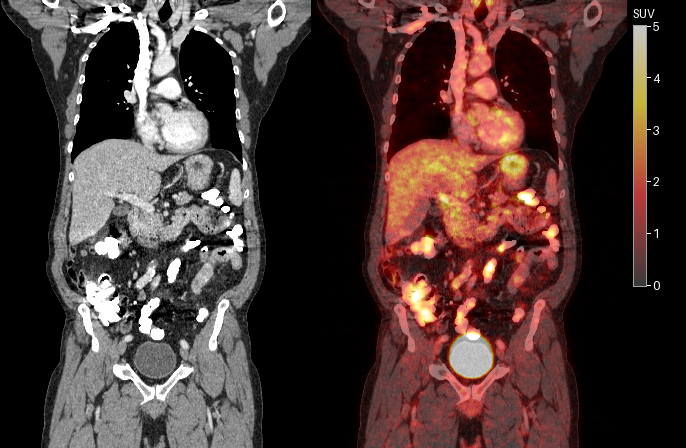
[18F]FDG PET/CT, coronal slice; left: CT; right: fused PET/CT.
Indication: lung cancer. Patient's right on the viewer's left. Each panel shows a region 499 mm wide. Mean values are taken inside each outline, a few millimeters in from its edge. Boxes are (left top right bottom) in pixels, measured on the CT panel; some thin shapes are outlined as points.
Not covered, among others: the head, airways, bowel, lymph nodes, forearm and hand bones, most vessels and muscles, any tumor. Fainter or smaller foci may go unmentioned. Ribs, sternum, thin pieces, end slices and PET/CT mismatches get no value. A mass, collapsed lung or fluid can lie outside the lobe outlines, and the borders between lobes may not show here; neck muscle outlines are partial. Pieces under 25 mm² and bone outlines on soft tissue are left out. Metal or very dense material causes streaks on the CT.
The plane lies in the middle of the trunk.
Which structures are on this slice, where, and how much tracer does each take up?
On this slice:
- Bladder: (134 342 174 378); peak above the display maximum of SUV 5
- Gallbladder: (113 206 126 215); mean SUV 0.7, well below the liver
- Liver: (68 138 181 244); mean SUV 2.3
- Lower lobe of the left lung: (211 136 241 160); mean SUV 0.2, well below the liver
- Lower lobe of the right lung: (71 112 131 161); mean SUV 0.4, well below the liver
- Middle lobe of the right lung: (79 95 132 124); mean SUV 0.4, well below the liver
- Upper lobe of the left lung: (180 31 238 139); mean SUV 0.4, well below the liver
- Upper lobe of the right lung: (80 21 139 103); mean SUV 0.4, well below the liver
- Pancreas: (136 211 161 238) and (176 192 191 204); mean SUV 2.1, similar to the liver
- Spleen: (229 168 241 205)
- Stomach with its contents: (183 153 212 189); mean SUV 2.9; in or next to it: SUV up to 4.8 here
- Left lobe of the thyroid: (169 0 182 27); mean SUV 1.4, below the liver
- Right lobe of the thyroid: (149 0 157 19)
- Heart muscle: outline 186,106 203,112 208,123 207,139 196,150 190,150 189,152 169,150 163,142 164,138 175,146 189,146 200,137 200,131 202,130 200,120 192,113 179,111; mean SUV 1.6, below the liver
- Left atrium: (162 121 170 135) and (171 111 176 115)
- Right atrium: (135 108 157 141); mean SUV 1.4, below the liver
- Left ventricle: (165 112 201 145); mean SUV 2.4, similar to the liver
- Aorta: (153 54 174 75) and (157 104 170 116); mean SUV 1.9, below the liver
- Left common iliac artery: (151 275 159 287)
- Left iliac artery: (180 339 187 347)
- Right common iliac artery: (135 264 154 287); mean SUV 2.3, similar to the liver
- Right iliac artery: (124 333 131 340)
- Left external iliac or femoral vein: (180 347 187 359)
- Right iliac or femoral vein: (118 340 126 353)
- IVC: (141 138 154 152)
- Portal or splenic vein: outline 112,191 138,196 141,200 150,203 153,206 153,210 144,210 125,199 106,194 and (172 194 177 197); mean SUV 2.6 away from the focus, similar to the liver
- Pulmonary artery: (150 76 179 97); mean SUV 2.1, similar to the liver
- Left gluteus medius: (233 331 236 338)
- Left gluteus minimus: (220 315 231 349); mean SUV 0.7
- Right gluteus minimus: (77 322 81 332)
- Left iliopsoas muscle: (190 308 221 396); mean SUV 0.8
- Right iliopsoas muscle: (93 322 116 366) and (83 375 101 398); mean SUV 0.8
- Left pubis: outline 182,364 188,367 192,365 192,371 176,380 168,390 164,400 157,398 155,394 157,385 164,384; mean SUV 1.5
- Left iliac bone: outline 224,298 228,300 228,304 223,311 220,327 215,337 217,345 211,351 209,349 209,340 218,317 218,303; mean SUV 1.6
- Right pelvic bone: outline 115,363 119,365 128,364 140,381 153,389 152,398 141,403 143,395 133,380 129,378 122,379 113,373 112,365; mean SUV 1.3
- Right iliac bone: outline 80,303 84,303 88,307 93,336 97,342 96,351 92,349 92,335 86,331 82,315 77,309; mean SUV 1.5
- Left clavicle: (195 8 207 19)
- Right clavicle: (119 3 129 12)
- Left humerus: (268 0 284 26); mean SUV 0.6
- Right humerus: (42 0 57 7)
- Right ribs: (119 18 131 20) and (101 27 109 32) and (89 42 95 47) and (82 54 87 60) and (80 74 83 82) and (77 93 81 103) and (74 114 79 124) and (68 141 71 150) and (69 171 72 179)
- Left ribs: (194 26 206 32) and (216 38 221 43) and (229 51 234 56) and (233 65 237 73) and (233 88 237 96) and (235 108 239 118) and (238 130 243 141) and (243 158 246 167) and (244 189 248 195)
On PET there is increased uptake at (133 333 175 376), in or next to the bladder (peak above the display maximum of SUV 5).
There is a focus of increased uptake in the portal or splenic vein (SUV up to 4.9 here), at (126 197 130 202). Focal uptake in the lower neck, near the midline, at (157 0 160 4): SUV up to 3.5 here.
There is increased uptake outside the named organs at (96 288 105 308), (204 193 216 202), (104 309 113 319) and (170 263 176 272) (highest among them: peak above the display maximum of SUV 5).